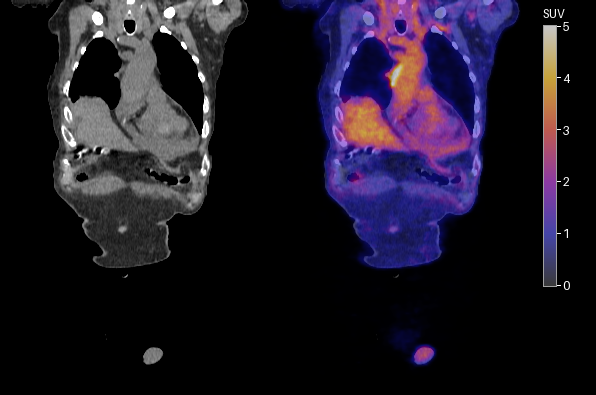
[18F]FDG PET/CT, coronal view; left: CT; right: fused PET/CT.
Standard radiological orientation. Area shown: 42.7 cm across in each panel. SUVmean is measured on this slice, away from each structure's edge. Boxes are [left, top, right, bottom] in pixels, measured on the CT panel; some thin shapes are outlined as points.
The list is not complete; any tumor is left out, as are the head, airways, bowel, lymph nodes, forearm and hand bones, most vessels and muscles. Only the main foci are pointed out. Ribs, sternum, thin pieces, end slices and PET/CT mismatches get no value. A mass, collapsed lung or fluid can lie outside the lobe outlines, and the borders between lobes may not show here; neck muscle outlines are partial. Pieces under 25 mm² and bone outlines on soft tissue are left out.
The plane lies in the front part of the trunk.
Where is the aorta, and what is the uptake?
At [121, 49, 156, 101]; mean SUV 3.2.
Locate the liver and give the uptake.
At [72, 98, 132, 150]; mean SUV 3.3.
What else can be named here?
Right ribs: [93, 32, 102, 38] and [81, 47, 85, 53] and [73, 63, 77, 71] and [64, 83, 69, 96] and [64, 107, 70, 122] and [61, 126, 74, 145]
Heart muscle: [177, 118, 187, 129]
Vertebra: [126, 0, 133, 3]
Right ventricle: [136, 98, 180, 136]; mean SUV 2.2
Pulmonary artery: [147, 84, 163, 99]; mean SUV 2.9
Right clavicle: [92, 12, 102, 25]; mean SUV 0.7
Right atrium: [117, 100, 130, 115]; mean SUV 2.3
Left clavicle: [164, 7, 174, 18]
Left lobe of the thyroid: [136, 7, 144, 32]
Right lobe of the thyroid: [117, 16, 123, 34]
Upper lobe of the right lung: [68, 39, 119, 99]; mean SUV 0.6
Upper lobe of the left lung: [153, 32, 202, 132]; mean SUV 0.5
Middle lobe of the right lung: outline 90,93 99,93 102,97 116,98 116,104 114,104 110,108 107,102 102,97 95,96 94,94 and [71, 98, 76, 101]
Left humerus: [212, 0, 221, 4]
Left ribs: [160, 26, 169, 34] and [181, 42, 185, 50] and [192, 56, 198, 64] and [198, 74, 203, 82] and [203, 98, 207, 113] and [202, 123, 207, 138] and [201, 156, 208, 175]
A focus of increased uptake lies in the chest, right of the midline, next to the aorta, at [120, 70, 126, 76]; peak above the display maximum of SUV 5.